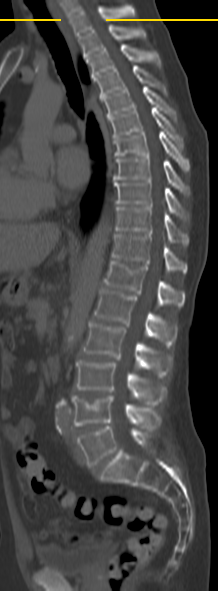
Sagittal CT along the spine; the yellow line, broken over the vertebra, marks the level of the next picture.
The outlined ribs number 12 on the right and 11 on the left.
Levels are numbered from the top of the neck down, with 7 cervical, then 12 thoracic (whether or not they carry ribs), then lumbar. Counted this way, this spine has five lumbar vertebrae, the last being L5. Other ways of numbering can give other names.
The line crosses the T1 vertebral body.
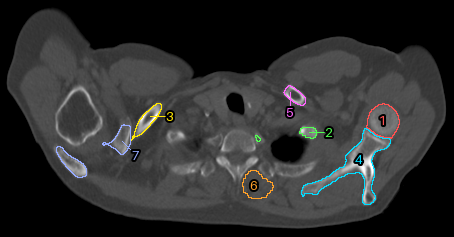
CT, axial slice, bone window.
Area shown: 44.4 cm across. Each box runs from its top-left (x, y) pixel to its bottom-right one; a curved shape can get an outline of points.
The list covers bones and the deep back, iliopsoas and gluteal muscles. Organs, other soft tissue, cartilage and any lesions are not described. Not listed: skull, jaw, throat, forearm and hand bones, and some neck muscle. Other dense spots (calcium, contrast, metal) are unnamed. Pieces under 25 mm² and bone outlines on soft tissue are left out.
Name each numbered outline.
1: left humerus
2: left 1st rib
3: right clavicle
4: left scapula
5: left clavicle
6: left deep back muscles
7: right scapula
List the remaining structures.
T1 vertebra: (220, 130) to (255, 152) and outline (219, 156) (226, 158) (233, 165) (244, 164) (250, 158) (258, 160) (248, 167) (237, 181) (226, 167) (217, 163) (216, 158)
Part of T2: (259, 162) to (272, 178) and (202, 162) to (213, 177)
Left 2nd rib: (272, 162) to (315, 177)
Right 1st rib: (166, 131) to (185, 143)
Right 2nd rib: (171, 162) to (200, 173)
Right humerus: (55, 85) to (102, 146)
Right deep back muscles: (202, 168) to (230, 195)